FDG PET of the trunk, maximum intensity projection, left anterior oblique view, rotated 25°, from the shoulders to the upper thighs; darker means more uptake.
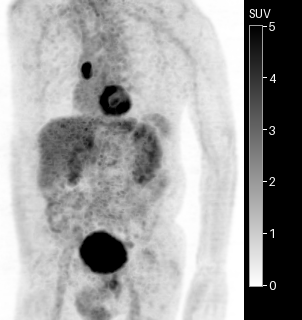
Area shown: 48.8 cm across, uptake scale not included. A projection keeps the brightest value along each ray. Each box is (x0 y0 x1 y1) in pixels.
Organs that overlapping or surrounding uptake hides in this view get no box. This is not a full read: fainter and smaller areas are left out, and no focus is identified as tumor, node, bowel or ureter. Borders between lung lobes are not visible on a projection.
The heart is at (69 71 133 119), peak over SUV 5, where the scale ends. The spleen is at (134 113 171 155), projected value about SUV 1.7. Liver, (32 115 110 194), projected value about SUV 2.8. Left kidney, (127 124 165 189), peak SUV 4.4 in this picture. The right kidney is at (60 133 96 189), peak SUV 4.7 in this picture. Urinary bladder, (77 230 129 275), peak over SUV 5, where the scale ends.
A focus of increased uptake lies in the right lung field, in or next to the right lower lobe, at (80 61 93 80); peak over SUV 5, where the scale ends.